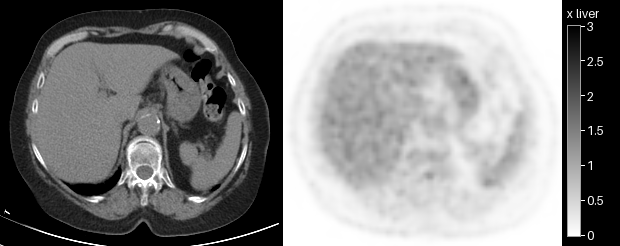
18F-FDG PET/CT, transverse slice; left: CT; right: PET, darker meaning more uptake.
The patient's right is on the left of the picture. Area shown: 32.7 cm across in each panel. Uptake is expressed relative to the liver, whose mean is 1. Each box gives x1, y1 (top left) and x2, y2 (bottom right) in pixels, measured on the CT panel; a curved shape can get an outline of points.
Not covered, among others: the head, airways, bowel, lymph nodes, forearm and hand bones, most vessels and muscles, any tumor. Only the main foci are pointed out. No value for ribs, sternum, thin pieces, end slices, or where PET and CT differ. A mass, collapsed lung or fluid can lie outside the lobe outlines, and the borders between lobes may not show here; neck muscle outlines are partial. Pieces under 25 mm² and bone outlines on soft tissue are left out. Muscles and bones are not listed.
Lower chest and upper abdomen.
On this slice:
Left adrenal gland: x1=173 y1=126 x2=176 y2=133
Liver: x1=36 y1=41 x2=177 y2=183; mean uptake on this slice 1.0 times the whole liver's mean
Right lower lobe: outline 117,171 120,171 120,174 115,183 103,192 85,194 73,189 77,186 104,184
Spleen: x1=180 y1=112 x2=241 y2=189; mean uptake 0.8 times the liver's
Stomach: x1=160 y1=65 x2=200 y2=121; mean uptake 1.0 times the liver's
Aorta: x1=137 y1=113 x2=159 y2=135; mean uptake 0.8 times the liver's
Inferior vena cava: x1=117 y1=112 x2=129 y2=122
Portal and splenic vein: x1=99 y1=90 x2=106 y2=94